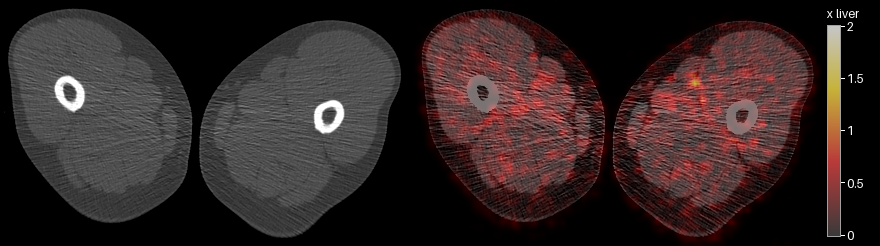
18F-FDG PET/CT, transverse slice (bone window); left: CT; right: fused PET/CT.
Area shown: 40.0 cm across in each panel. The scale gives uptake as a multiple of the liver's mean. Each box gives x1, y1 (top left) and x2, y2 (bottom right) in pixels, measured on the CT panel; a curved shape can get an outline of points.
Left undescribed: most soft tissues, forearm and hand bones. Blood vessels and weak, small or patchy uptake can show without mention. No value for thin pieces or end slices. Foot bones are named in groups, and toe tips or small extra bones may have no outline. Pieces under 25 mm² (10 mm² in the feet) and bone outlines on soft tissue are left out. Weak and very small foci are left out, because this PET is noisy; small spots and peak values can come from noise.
Thighs.
Structures:
Left femur: x1=313 y1=98 x2=344 y2=134; about 0.1 x liver
Right femur: x1=53 y1=74 x2=85 y2=112; about 0.1 x liver
There is a focus of increased uptake in the left thigh (up to 1.4 x liver), at x1=276 y1=74 x2=286 y2=86. Blood vessels and other physiologic uptake can look like this, as can disease.